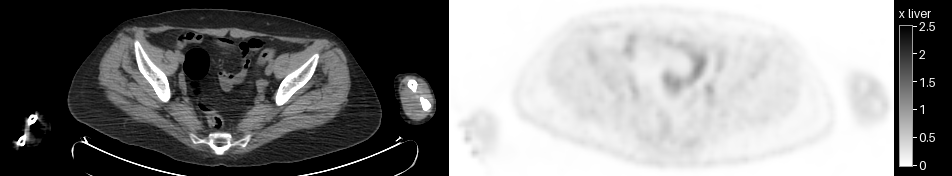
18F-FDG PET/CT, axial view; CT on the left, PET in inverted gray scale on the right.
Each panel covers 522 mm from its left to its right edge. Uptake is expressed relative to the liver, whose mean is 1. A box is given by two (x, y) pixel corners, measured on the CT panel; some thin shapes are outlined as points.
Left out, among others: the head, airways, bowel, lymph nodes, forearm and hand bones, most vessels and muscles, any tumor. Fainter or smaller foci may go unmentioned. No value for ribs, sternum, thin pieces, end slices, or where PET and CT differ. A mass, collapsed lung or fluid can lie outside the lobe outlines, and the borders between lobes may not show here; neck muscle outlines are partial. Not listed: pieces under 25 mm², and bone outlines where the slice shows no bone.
Pelvic level.
Structures:
Left external iliac artery: (269, 58)-(273, 63)
Left external iliac vein: (265, 64)-(272, 74)
Right external iliac vein: (176, 53)-(183, 62)
Left gluteus maximus: outline (323, 111) (333, 113) (332, 118) (324, 124) (289, 131) (258, 147) (250, 145) (254, 136) (282, 119); mean uptake 0.2 times the liver's
Right gluteus maximus: outline (107, 91) (170, 120) (187, 134) (191, 143) (184, 144) (161, 128) (132, 118) (107, 99); mean uptake 0.3 times the liver's
Left gluteus medius: (286, 60)-(347, 113); mean uptake 0.2 times the liver's
Right gluteus medius: outline (114, 44) (120, 47) (119, 70) (152, 104) (123, 95) (103, 84) (102, 63); mean uptake 0.3 times the liver's
Left gluteus minimus: outline (328, 56) (331, 56) (334, 61) (323, 79) (305, 92) (295, 95) (313, 77) (321, 61)
Right gluteus minimus: outline (125, 41) (131, 47) (136, 68) (151, 86) (153, 95) (145, 91) (124, 68) (122, 50); mean uptake 0.3 times the liver's
Left iliopsoas: (272, 42)-(322, 76); mean uptake 0.2 times the liver's
Right iliopsoas: (136, 33)-(177, 73); mean uptake 0.3 times the liver's
Left ilium: outline (314, 55) (318, 55) (318, 58) (309, 79) (286, 101) (278, 104) (276, 97) (281, 83); mean uptake 0.4 times the liver's
Right ilium: outline (135, 42) (164, 74) (169, 90) (166, 101) (158, 96) (141, 72) (136, 58); mean uptake 0.4 times the liver's
Sacrum: (190, 133)-(249, 154)